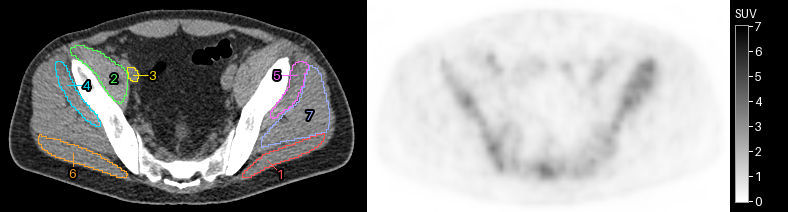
FDG PET/CT, axial view; CT on the left, PET in inverted gray scale on the right.
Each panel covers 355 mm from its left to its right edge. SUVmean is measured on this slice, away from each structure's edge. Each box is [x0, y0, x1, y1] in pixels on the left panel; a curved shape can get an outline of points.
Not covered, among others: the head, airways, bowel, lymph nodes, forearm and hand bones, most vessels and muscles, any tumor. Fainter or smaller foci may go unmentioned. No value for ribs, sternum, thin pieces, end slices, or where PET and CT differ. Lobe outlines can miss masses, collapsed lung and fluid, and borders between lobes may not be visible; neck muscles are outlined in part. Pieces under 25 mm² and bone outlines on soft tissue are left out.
Pelvis.
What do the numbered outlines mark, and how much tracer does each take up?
1: left gluteus maximus, SUVmean about 0.4
2: right iliopsoas, SUVmean about 0.7
3: right iliac vein
4: right gluteus minimus, SUVmean about 0.6
5: left gluteus minimus, SUVmean about 0.8
6: right gluteus maximus, SUVmean about 0.4
7: left gluteus medius, SUVmean about 0.5
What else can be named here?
Left iliac artery: [227, 62, 237, 70]
Right iliac artery: [119, 57, 129, 67]
Left iliac vein: [221, 70, 232, 89]
Right gluteus medius: [33, 68, 107, 147]; SUVmean about 0.5
Left iliopsoas: [230, 41, 288, 101]; SUVmean about 0.8
Left ilium: outline 283,58 288,59 284,92 262,116 247,160 238,171 226,174 232,139 243,109 269,69; SUVmean about 2.2
Right ilium: outline 73,59 84,64 95,76 132,130 136,141 135,168 126,168 120,160 99,116 80,94 71,71; SUVmean about 2.0
Sacrum: outline 231,133 224,172 213,180 206,180 199,169 188,178 191,181 198,179 198,183 179,188 163,181 173,176 162,166 158,180 150,180 140,172 137,136 141,146 157,161 199,164 215,155; SUVmean about 2.1